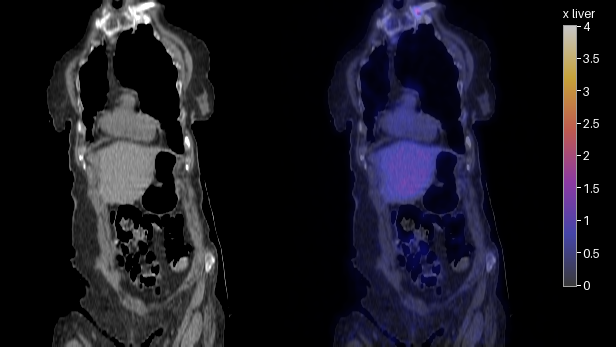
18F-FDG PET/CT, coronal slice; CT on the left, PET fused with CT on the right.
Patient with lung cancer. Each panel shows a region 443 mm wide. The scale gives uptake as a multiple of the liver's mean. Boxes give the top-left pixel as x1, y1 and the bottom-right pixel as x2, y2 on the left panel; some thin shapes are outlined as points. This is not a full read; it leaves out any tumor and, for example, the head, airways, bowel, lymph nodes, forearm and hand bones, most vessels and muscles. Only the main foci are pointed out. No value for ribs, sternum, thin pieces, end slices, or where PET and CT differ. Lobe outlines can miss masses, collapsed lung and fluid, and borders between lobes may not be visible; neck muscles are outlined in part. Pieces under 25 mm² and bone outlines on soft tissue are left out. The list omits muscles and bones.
The plane lies in the front part of the trunk.
Liver x1=91 y1=141 x2=159 y2=202: mean uptake on this slice 0.9 times the whole liver's mean. Right middle lobe: outline 101,100 103,100 101,108 97,108 96,112 93,113 92,124 89,128 92,140 89,137 87,140 87,128 84,124 83,113 93,103 100,103. Left upper lobe, x1=114 y1=25 x2=183 y2=152, mean uptake 0.1 times the liver's. Right upper lobe, x1=80 y1=47 x2=107 y2=108, mean uptake 0.2 times the liver's. Stomach, x1=154 y1=150 x2=178 y2=193, mean uptake 0.2 times the liver's. The myocardium is at x1=136 y1=113 x2=158 y2=140. The left ventricle is at x1=141 y1=119 x2=153 y2=133. The right ventricle is at x1=100 y1=94 x2=148 y2=140, mean uptake 0.6 times the liver's.